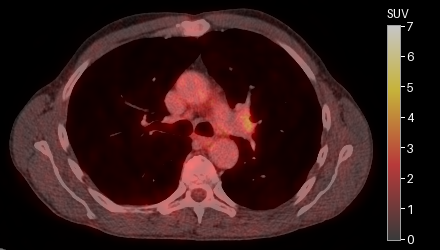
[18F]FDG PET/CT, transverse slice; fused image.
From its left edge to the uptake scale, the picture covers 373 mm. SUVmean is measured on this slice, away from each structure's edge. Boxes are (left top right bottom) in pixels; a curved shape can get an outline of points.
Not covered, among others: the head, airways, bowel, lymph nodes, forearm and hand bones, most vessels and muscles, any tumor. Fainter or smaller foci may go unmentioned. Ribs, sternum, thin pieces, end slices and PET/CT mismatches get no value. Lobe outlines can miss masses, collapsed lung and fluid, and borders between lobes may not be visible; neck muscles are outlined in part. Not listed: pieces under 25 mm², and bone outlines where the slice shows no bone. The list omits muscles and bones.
The slice passes through the chest.
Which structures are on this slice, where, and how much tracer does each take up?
Structures:
Left lower lobe: (221 138 317 208); SUVmean 0.6
Right lower lobe: (82 137 190 203); SUVmean 0.6
Left upper lobe: (200 29 320 148); SUVmean 0.4
Right upper lobe: (67 38 199 169); SUVmean 0.4
Aorta: (177 70 208 103) and (209 138 237 168); SUVmean 2.1
Pulmonary artery: (214 104 237 129)